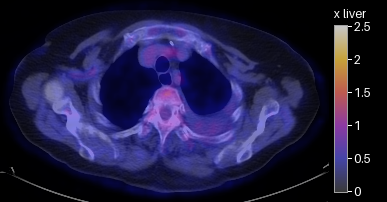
18F-FDG PET/CT, transverse slice; PET fused with CT.
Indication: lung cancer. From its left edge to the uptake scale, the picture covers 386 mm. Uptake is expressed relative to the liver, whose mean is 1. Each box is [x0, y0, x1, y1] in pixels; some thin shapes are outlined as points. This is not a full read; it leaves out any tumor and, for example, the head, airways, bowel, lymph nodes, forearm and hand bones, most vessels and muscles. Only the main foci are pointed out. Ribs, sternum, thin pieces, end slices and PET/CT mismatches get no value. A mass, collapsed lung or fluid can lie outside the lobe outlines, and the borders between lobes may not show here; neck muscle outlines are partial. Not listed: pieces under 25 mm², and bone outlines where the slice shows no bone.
Level of the thoracic inlet.
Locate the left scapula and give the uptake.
Outline 270,99 277,102 277,112 266,118 263,133 251,145 251,154 242,160 237,159 236,152 218,158 220,152 232,142 247,139 256,127 262,107; mean uptake 0.4 times the liver's.
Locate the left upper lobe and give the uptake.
At [180, 55, 229, 116]; mean uptake 0.3 times the liver's.
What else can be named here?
Left deep back muscles: [166, 133, 188, 155]; mean uptake 0.4 times the liver's
Sternum: [144, 24, 189, 41]
Right humerus: [44, 81, 66, 106]
Vertebrae (parts of three levels): [153, 87, 180, 104] and [145, 106, 179, 144] and [139, 127, 149, 134] and [176, 129, 186, 139]; mean uptake 1.0 times the liver's
Right upper lobe: [102, 49, 158, 126]; mean uptake 0.2 times the liver's
Right ribs: [93, 85, 101, 102] and [147, 102, 152, 110] and [97, 114, 108, 125] and [115, 118, 147, 137]
Left ribs: [201, 46, 214, 63] and [231, 84, 240, 97] and [180, 104, 184, 113] and [232, 107, 240, 120] and [182, 125, 203, 138] and [215, 131, 231, 142]
Right scapula: outline 66,98 82,114 83,120 105,137 79,136 91,150 91,158 81,154 78,140 66,128 67,117 53,109; mean uptake 0.5 times the liver's
Right deep back muscles: [136, 128, 158, 153]; mean uptake 0.4 times the liver's